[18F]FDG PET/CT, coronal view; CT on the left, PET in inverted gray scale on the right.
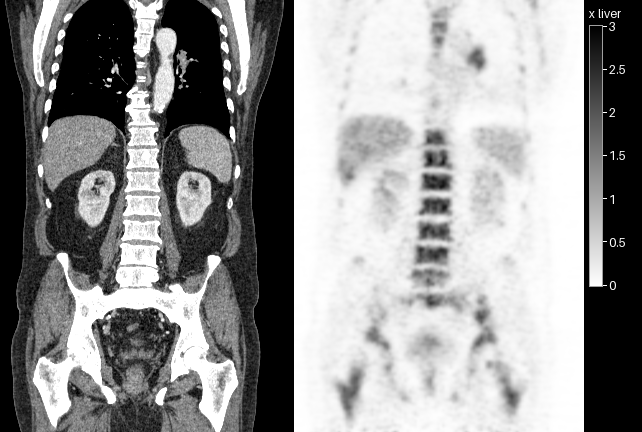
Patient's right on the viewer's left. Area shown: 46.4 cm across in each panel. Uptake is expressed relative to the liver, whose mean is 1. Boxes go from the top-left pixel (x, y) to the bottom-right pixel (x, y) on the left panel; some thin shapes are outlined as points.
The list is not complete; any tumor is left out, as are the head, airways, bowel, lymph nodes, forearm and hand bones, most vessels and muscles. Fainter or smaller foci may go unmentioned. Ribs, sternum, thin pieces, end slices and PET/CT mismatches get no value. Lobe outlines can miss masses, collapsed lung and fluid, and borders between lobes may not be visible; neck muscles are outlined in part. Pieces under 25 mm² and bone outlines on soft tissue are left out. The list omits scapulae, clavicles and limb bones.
The plane lies in the back part of the trunk.
[{"structure": "right adrenal gland", "location": "(112, 142) to (118, 146)"}, {"structure": "left kidney", "location": "(176, 171) to (210, 226)", "uptake": "mean uptake 0.6 times the liver's"}, {"structure": "right kidney", "location": "(78, 169) to (114, 226)", "uptake": "mean uptake 0.6 times the liver's"}, {"structure": "liver", "location": "(43, 115) to (114, 189)", "uptake": "mean uptake on this slice 0.9 times the whole liver's mean"}, {"structure": "left lower lobe", "location": "(164, 40) to (229, 136)", "uptake": "mean uptake 0.1 times the liver's"}, {"structure": "right lower lobe", "location": "(48, 40) to (134, 131)", "uptake": "mean uptake 0.1 times the liver's"}, {"structure": "left upper lobe", "location": "(161, 0) to (218, 53)", "uptake": "mean uptake 0.1 times the liver's"}, {"structure": "right upper lobe", "location": "(63, 0) to (132, 53)", "uptake": "mean uptake 0.1 times the liver's"}, {"structure": "spleen", "location": "(178, 125) to (231, 183)", "uptake": "mean uptake 0.7 times the liver's"}, {"structure": "aorta", "location": "(153, 27) to (175, 111)", "uptake": "mean uptake 0.4 times the liver's"}, {"structure": "left gluteus medius", "location": "(205, 266) to (238, 354)", "uptake": "mean uptake 0.2 times the liver's"}, {"structure": "right gluteus medius", "location": "(31, 261) to (66, 361)", "uptake": "mean uptake 0.2 times the liver's"}, {"structure": "left gluteus minimus", "location": "outline (205, 323) (219, 350) (218, 355) (213, 352) (211, 346) (206, 342)", "uptake": "mean uptake 0.2 times the liver's"}, {"structure": "right gluteus minimus", "location": "outline (70, 310) (72, 311) (72, 316) (66, 342) (57, 351) (46, 355) (58, 342)", "uptake": "mean uptake 0.2 times the liver's"}, {"structure": "left psoas", "location": "(159, 195) to (177, 271)", "uptake": "mean uptake 0.2 times the liver's"}, {"structure": "left iliacus", "location": "(184, 278) to (198, 288)"}, {"structure": "right psoas", "location": "(101, 185) to (123, 269)", "uptake": "mean uptake 0.3 times the liver's"}, {"structure": "right iliopsoas", "location": "(80, 276) to (87, 287)"}, {"structure": "left hip bone", "location": "outline (208, 255) (217, 255) (219, 262) (216, 271) (205, 285) (198, 304) (198, 317) (207, 348) (204, 351) (192, 350) (188, 352) (184, 358) (189, 366) (187, 372) (179, 374) (171, 380) (171, 361) (181, 329) (178, 323) (173, 320) (178, 310) (178, 285) (185, 293) (195, 293) (202, 286) (208, 271) and (155, 388) to (165, 404)", "uptake": "mean uptake 1.0 times the liver's"}, {"structure": "right hip bone", "location": "outline (57, 253) (66, 253) (69, 277) (75, 287) (82, 291) (95, 287) (92, 292) (91, 302) (99, 316) (91, 322) (90, 329) (99, 354) (100, 384) (110, 388) (114, 394) (114, 402) (108, 402) (100, 384) (82, 369) (82, 362) (84, 361) (82, 352) (77, 349) (71, 349) (68, 346) (68, 336) (70, 335) (76, 303) (65, 279) (63, 268) (56, 257)", "uptake": "mean uptake 0.8 times the liver's"}, {"structure": "sacrum", "location": "(92, 285) to (177, 319)", "uptake": "mean uptake 1.0 times the liver's"}, {"structure": "vertebrae (parts of 14 levels)", "location": "(135, 2) to (156, 18) and (136, 19) to (154, 33) and (134, 34) to (151, 48) and (134, 49) to (147, 55) and (128, 87) to (136, 93) and (127, 94) to (148, 106) and (126, 107) to (153, 123) and (128, 127) to (157, 144) and (127, 149) to (158, 168) and (125, 171) to (158, 191) and (123, 195) to (160, 214) and (121, 220) to (160, 241) and (119, 243) to (158, 266) and (115, 267) to (158, 286)", "uptake": "mean uptake 1.8 times the liver's"}, {"structure": "right ribs", "location": "(129, 0) to (135, 8) and (63, 14) to (70, 21) and (57, 30) to (64, 39) and (56, 45) to (61, 54) and (51, 62) to (57, 72) and (49, 79) to (55, 91) and (45, 99) to (50, 112) and (42, 126) to (46, 140) and (37, 165) to (42, 176) and (46, 199) to (50, 207)"}, {"structure": "left ribs", "location": "(156, 1) to (161, 9) and (212, 7) to (221, 16) and (220, 25) to (226, 35) and (220, 42) to (227, 51) and (223, 60) to (229, 70) and (223, 77) to (229, 90) and (227, 98) to (233, 111) and (229, 126) to (234, 141) and (235, 165) to (238, 177) and (227, 197) to (231, 208)"}]
A focus of increased uptake lies in the chest, left of the midline, next to the left lower lobe, at (175, 49) to (189, 68); peak uptake 1.9 times the liver's mean.
Further areas of uptake in the abdomen or pelvis: (215, 394) to (218, 397); peak uptake 2.1 times the liver's mean.